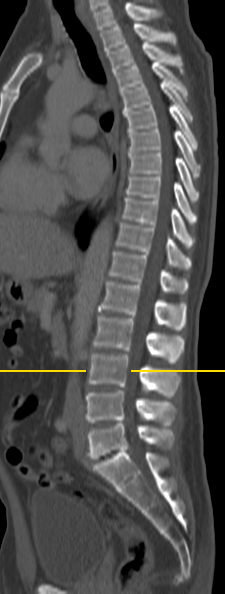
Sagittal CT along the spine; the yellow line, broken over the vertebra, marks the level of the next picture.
The slice is at L3.
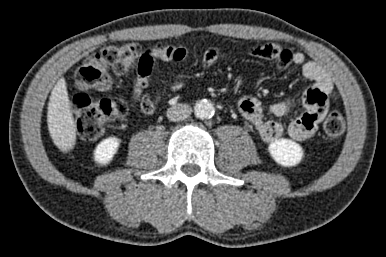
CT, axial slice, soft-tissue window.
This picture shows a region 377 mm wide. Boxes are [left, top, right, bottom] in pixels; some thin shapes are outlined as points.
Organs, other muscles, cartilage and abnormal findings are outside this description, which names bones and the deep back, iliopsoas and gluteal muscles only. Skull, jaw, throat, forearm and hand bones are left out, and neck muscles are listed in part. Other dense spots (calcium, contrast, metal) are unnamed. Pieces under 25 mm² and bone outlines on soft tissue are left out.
| Structure | Location |
|---|---|
| L3 | outline 185,126 206,131 212,138 213,167 220,174 242,182 197,182 190,192 190,211 188,188 184,182 177,179 167,185 158,177 142,177 167,165 171,135 |
| left paraspinal muscles | [194, 186, 270, 230] |
| right paraspinal muscles | [108, 182, 184, 228] |
| left psoas muscle | [217, 126, 256, 171] |
| right psoas muscle | [127, 126, 166, 167] |